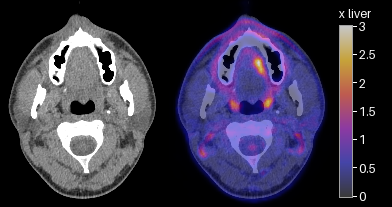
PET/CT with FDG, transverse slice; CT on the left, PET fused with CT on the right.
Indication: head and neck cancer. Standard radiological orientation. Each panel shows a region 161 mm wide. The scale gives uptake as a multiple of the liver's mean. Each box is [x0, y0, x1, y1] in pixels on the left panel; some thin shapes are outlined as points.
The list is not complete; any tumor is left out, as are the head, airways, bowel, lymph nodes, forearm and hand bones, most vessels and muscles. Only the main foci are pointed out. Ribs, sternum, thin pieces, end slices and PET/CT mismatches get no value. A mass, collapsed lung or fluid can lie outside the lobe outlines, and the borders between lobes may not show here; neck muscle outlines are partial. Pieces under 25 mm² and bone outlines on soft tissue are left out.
Level of the upper cervical spine.
Outlined structures:
Cervical vertebra: [57, 120, 103, 172]; about 0.7 x liver
Focal uptake at the level of the upper neck, over 4 cm in front of the spine, near the midline, at [84, 56, 96, 75]: peak above the display maximum of 3 x liver. There is a focus of increased uptake at the level of the upper neck, left of the midline, in front of the spine (up to 2.5 x liver), at [94, 94, 103, 107]. There is a focus of increased uptake at the level of the upper neck, right of the midline, in front of the spine (up to 2.0 x liver), at [60, 100, 70, 108]. A focus of increased uptake lies at the level of the upper neck, over 4 cm in front of the spine, at [87, 33, 97, 38]; up to 1.5 x liver.